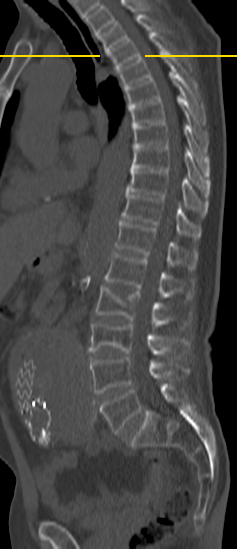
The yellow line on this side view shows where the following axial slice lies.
The slice is at T4.
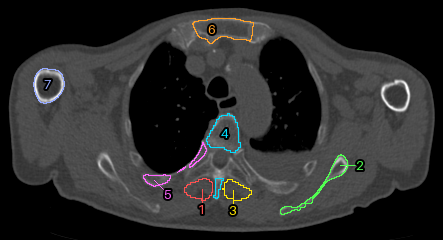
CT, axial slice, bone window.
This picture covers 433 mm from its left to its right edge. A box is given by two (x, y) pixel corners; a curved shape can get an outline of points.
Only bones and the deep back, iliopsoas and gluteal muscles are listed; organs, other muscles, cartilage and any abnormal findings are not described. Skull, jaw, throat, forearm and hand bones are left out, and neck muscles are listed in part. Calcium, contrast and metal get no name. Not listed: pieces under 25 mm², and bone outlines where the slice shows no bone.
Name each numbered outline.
1: right paraspinal muscles
2: left scapula
3: left paraspinal muscles
4: T4
5: right rib 5
6: sternum
7: right humerus
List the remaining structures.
Part of T5: outline (210, 151) (214, 151) (212, 164) (216, 168) (225, 167) (231, 158) (251, 184) (244, 186) (228, 175) (214, 178) (202, 175) (187, 183) (187, 175) (206, 160)
Left rib 2: (309, 65)-(322, 91)
Left rib 3: (317, 125)-(324, 142)
Left rib 4: (303, 160)-(315, 174)
Left rib 5: outline (241, 149) (246, 161) (258, 174) (275, 182) (294, 183) (295, 187) (288, 193) (280, 193) (268, 188) (258, 177) (251, 181) (235, 154)
Right rib 2: (129, 66)-(142, 86)
Right rib 3: (125, 119)-(131, 134)
Right rib 4: (130, 151)-(141, 165)
Left humerus: (380, 79)-(410, 112)
Right scapula: outline (103, 150) (109, 155) (124, 184) (131, 184) (133, 192) (143, 196) (149, 204) (158, 204) (155, 213) (133, 201) (120, 183) (101, 171) (97, 157)